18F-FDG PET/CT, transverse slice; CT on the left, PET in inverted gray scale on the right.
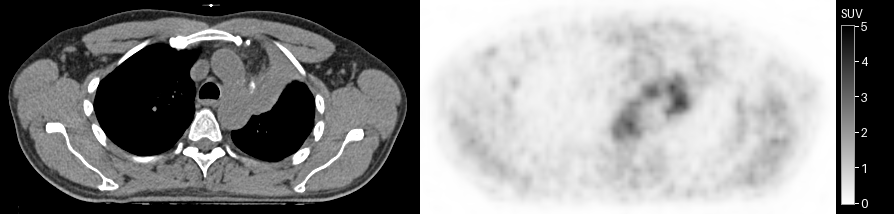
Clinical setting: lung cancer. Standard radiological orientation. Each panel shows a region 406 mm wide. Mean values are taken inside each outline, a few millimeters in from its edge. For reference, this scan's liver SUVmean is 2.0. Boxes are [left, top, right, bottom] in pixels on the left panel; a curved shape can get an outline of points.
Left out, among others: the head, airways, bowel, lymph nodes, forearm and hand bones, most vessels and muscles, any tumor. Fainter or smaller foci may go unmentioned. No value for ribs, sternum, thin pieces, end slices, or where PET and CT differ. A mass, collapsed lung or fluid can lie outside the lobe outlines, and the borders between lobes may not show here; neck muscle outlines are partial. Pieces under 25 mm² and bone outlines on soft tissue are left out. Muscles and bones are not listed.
The slice passes through the chest.
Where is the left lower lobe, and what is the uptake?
At [235, 116, 286, 159]; SUVmean 0.4, well below the liver.
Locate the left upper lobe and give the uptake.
At [261, 82, 314, 155] and [231, 123, 255, 147]; SUVmean 0.4, well below the liver.
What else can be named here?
Aorta: [211, 49, 260, 128]; SUVmean 1.4, below the liver
Right upper lobe: [94, 45, 195, 155]; SUVmean 0.4, well below the liver
Focal uptake in the chest, left of the midline, next to the aorta, at [251, 84, 266, 110]: peak SUV 3.4 in this picture.